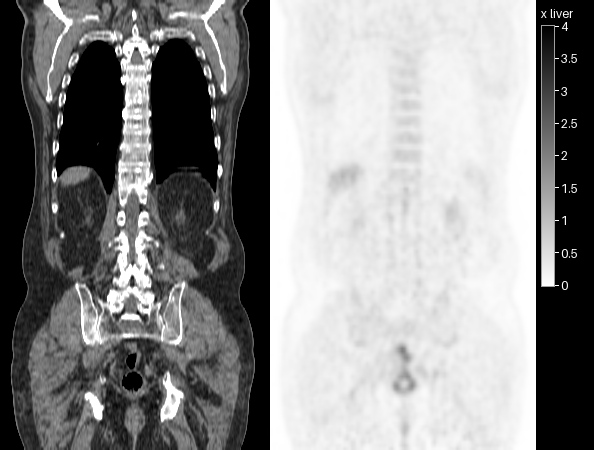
PET/CT with FDG, coronal view; CT on the left, PET in inverted gray scale on the right.
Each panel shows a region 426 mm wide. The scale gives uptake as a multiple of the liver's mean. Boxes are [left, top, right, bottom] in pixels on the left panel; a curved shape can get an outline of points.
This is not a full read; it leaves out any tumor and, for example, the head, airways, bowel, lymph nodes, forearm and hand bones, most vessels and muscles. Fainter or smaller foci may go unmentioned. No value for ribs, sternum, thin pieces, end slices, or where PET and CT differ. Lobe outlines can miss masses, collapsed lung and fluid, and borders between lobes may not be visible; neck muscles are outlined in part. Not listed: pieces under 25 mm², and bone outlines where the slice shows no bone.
The plane lies in the back part of the trunk.
| Structure | Location | Uptake |
|---|---|---|
| left kidney | [176, 212, 184, 221] | - |
| liver | [61, 166, 88, 183] | mean uptake on this slice 1.0 times the whole liver's mean |
| lower lobe of the left lung | [152, 47, 217, 190] | about 0.2 x liver |
| lower lobe of the right lung | [57, 59, 121, 190] | about 0.2 x liver |
| upper lobe of the left lung | [166, 41, 193, 58] | - |
| upper lobe of the right lung | [78, 41, 114, 68] | about 0.2 x liver |
| left paraspinal muscles | [138, 6, 159, 36] and [159, 272, 165, 277] | about 0.4 x liver |
| right paraspinal muscles | [111, 9, 131, 36] | about 0.3 x liver |
| left gluteus maximus | [202, 347, 238, 449] | about 0.3 x liver |
| right gluteus maximus | [30, 328, 72, 449] | about 0.3 x liver |
| left gluteus medius | [182, 291, 231, 361] | about 0.3 x liver |
| right gluteus medius | [50, 287, 80, 346] | about 0.3 x liver |
| right psoas muscle | [101, 200, 114, 240] | - |
| left iliac bone | [162, 281, 184, 343] | about 0.4 x liver |
| left pelvic bone | [160, 372, 182, 421] | about 0.3 x liver |
| right iliac bone | [75, 284, 98, 343] | about 0.5 x liver |
| right ischium | [85, 391, 102, 421] | about 0.2 x liver |
| right pelvic bone | [100, 378, 102, 383] | - |
| sacrum | [97, 300, 163, 343] | about 0.5 x liver |
| left scapula | outline 213,0 224,0 224,2 220,3 216,11 212,12 212,15 208,19 207,24 214,34 214,40 216,41 220,53 223,68 225,69 225,93 223,93 223,91 221,90 223,69 220,65 218,50 216,49 214,41 212,40 209,31 205,27 204,22 201,18 184,18 183,15 176,15 176,12 196,12 197,16 202,16 203,12 208,11 208,9 212,5 | about 0.3 x liver |
| right scapula | outline 45,0 57,0 59,8 67,19 85,19 86,16 99,16 99,18 92,18 91,21 78,21 77,24 70,24 68,30 61,37 55,50 52,71 48,75 51,94 50,102 46,99 48,72 51,68 56,41 59,34 64,30 64,22 57,18 55,12 51,11 | about 0.4 x liver |
| vertebrae (parts of 16 levels) | [132, 9, 135, 21] and [132, 25, 137, 33] and [114, 31, 121, 40] and [150, 31, 157, 40] and [124, 37, 146, 46] and [123, 47, 132, 65] and [138, 47, 149, 61] and [125, 66, 147, 80] and [125, 81, 148, 99] and [127, 100, 149, 115] and [124, 116, 148, 130] and [121, 131, 150, 146] and [119, 147, 149, 165] and [118, 169, 148, 190] and [119, 187, 131, 205] and [136, 187, 146, 202] and [117, 212, 124, 224] and [138, 212, 148, 224] and [108, 231, 128, 265] and [136, 231, 157, 265] and [114, 253, 151, 286] and [159, 266, 163, 268] and [147, 275, 151, 286] and [113, 278, 117, 283] and [111, 287, 149, 302] | about 0.6 x liver |
| right ribs | [80, 31, 113, 43] and [116, 47, 121, 55] and [68, 53, 77, 68] and [121, 59, 125, 71] and [62, 75, 69, 86] and [121, 78, 124, 83] and [59, 94, 64, 105] and [57, 116, 61, 127] and [53, 141, 58, 155] and [52, 169, 55, 180] and [52, 203, 56, 211] | - |
| left ribs | [158, 28, 195, 40] and [151, 47, 157, 52] and [196, 47, 204, 58] and [147, 62, 151, 71] and [204, 66, 211, 77] and [208, 84, 214, 96] and [211, 106, 214, 121] and [215, 137, 220, 149] and [218, 166, 222, 177] and [149, 175, 151, 180] and [215, 200, 219, 211] | - |